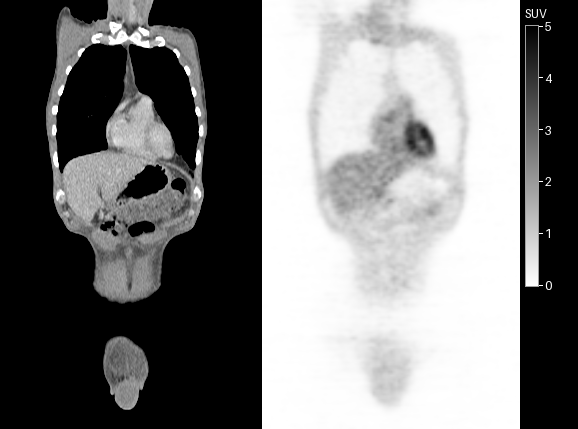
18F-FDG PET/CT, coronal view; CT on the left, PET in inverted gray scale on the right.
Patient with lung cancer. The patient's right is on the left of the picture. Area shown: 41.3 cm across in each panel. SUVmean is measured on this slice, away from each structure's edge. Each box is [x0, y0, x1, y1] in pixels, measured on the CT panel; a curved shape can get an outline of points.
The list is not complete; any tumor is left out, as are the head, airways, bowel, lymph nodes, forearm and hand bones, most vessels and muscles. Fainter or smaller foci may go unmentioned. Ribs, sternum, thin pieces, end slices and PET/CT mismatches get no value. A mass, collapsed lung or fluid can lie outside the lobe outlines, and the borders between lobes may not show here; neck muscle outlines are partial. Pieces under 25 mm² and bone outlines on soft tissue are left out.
The plane lies in the front part of the trunk.
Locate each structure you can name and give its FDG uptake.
Liver, [63, 152, 151, 220], mean SUV 1.8. Lower lobe of the left lung: [181, 144, 195, 168]. Lower lobe of the right lung, [57, 141, 100, 169], mean SUV 0.2. Middle lobe of the right lung, [57, 101, 114, 149], mean SUV 0.2. Upper lobe of the left lung, [130, 45, 197, 153], mean SUV 0.2. Upper lobe of the right lung, [60, 45, 125, 106], mean SUV 0.3. Stomach with its contents, [106, 163, 171, 211], mean SUV 0.7. Heart muscle, [144, 120, 175, 158], mean SUV 3.9. Right atrium, [104, 105, 120, 138], mean SUV 1.3. Left ventricle [152, 127, 171, 154]: mean SUV 3.4. Right ventricle [113, 99, 155, 158]: mean SUV 1.9. Pulmonary artery: [140, 96, 150, 102]. The left clavicle is at [139, 28, 148, 36]. Right clavicle: [110, 22, 120, 33]. The sternum is at [130, 34, 145, 46] and [112, 34, 126, 44]. Right ribs: [91, 34, 101, 42] and [108, 36, 111, 42] and [78, 49, 83, 55] and [66, 66, 70, 74] and [57, 86, 62, 95] and [52, 107, 56, 113] and [52, 126, 55, 134] and [53, 152, 56, 164] and [56, 189, 63, 198]. The left ribs are at [156, 36, 164, 46] and [145, 41, 148, 46] and [174, 49, 178, 57] and [184, 66, 189, 74] and [192, 88, 195, 96] and [196, 107, 199, 115] and [198, 126, 202, 134] and [196, 150, 200, 162] and [193, 187, 199, 198].